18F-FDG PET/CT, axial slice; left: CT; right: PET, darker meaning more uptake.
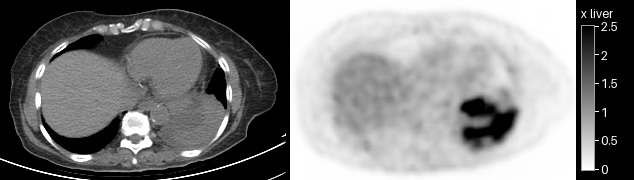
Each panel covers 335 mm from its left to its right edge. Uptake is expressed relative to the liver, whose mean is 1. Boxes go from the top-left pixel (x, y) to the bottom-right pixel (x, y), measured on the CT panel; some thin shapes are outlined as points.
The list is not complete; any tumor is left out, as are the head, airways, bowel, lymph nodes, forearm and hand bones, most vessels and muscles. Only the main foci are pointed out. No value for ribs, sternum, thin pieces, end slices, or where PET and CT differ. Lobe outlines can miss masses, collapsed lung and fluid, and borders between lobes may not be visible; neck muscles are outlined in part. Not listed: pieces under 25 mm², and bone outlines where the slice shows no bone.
Level of the lung bases and upper abdomen.
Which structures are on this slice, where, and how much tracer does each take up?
Liver, (42, 51) to (124, 136), mean uptake on this slice 1.0 times the whole liver's mean. The right lower lobe is at outline (116, 118) (119, 120) (114, 136) (108, 144) (91, 153) (76, 153) (66, 149) (44, 127) (46, 124) (61, 137) (83, 138) (100, 132). The right middle lobe is at outline (94, 34) (101, 37) (95, 44) (66, 49) (60, 53) (71, 43) (78, 41) (80, 38) (93, 36). The left upper lobe is at (206, 68) to (225, 108). Myocardium at outline (184, 39) (194, 41) (200, 48) (200, 73) (185, 92) (173, 97) (163, 97) (153, 89) (150, 76) (167, 52). Left ventricle (159, 45) to (197, 89): mean uptake 0.8 times the liver's. Right ventricle, (126, 37) to (179, 78), mean uptake 0.8 times the liver's. Aorta (149, 105) to (168, 124): mean uptake 0.8 times the liver's. Inferior vena cava: (117, 92) to (134, 109). Left deep back muscles (139, 150) to (172, 164): mean uptake 0.5 times the liver's. Right deep back muscles, (101, 149) to (131, 164), mean uptake 0.5 times the liver's. Sternum: (118, 22) to (139, 31). Vertebrae (parts of two levels) at (122, 113) to (148, 135) and (142, 137) to (149, 142) and (120, 141) to (150, 152). The right ribs are at (52, 44) to (65, 54) and (36, 65) to (43, 78) and (36, 94) to (40, 109) and (41, 126) to (55, 147) and (72, 155) to (91, 160). Left ribs at (193, 36) to (210, 49) and (220, 59) to (228, 72) and (226, 87) to (231, 101) and (213, 117) to (227, 141) and (181, 151) to (198, 156).
Increased uptake in the lower chest or upper abdomen, left of the midline covers (171, 100) to (227, 143) (peak above 2.5 times the liver's mean, the top of the scale).